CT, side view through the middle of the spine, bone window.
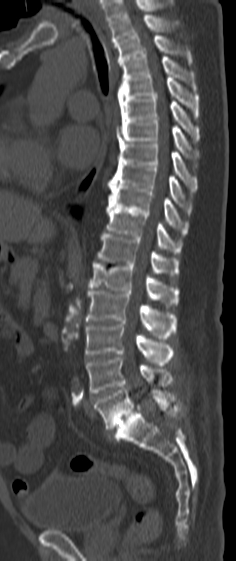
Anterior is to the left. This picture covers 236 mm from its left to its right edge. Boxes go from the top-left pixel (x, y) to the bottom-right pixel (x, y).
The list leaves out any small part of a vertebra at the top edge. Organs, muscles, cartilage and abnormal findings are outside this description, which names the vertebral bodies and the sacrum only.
Vertebral levels from the top down:
T1: (103, 0) to (124, 17) (only partly shown)
T2: (109, 18) to (132, 38)
T3: (117, 37) to (140, 59)
T4: (122, 57) to (147, 77)
T5: (124, 78) to (152, 97)
T6: (124, 99) to (155, 119)
T7: (124, 122) to (157, 140)
T8: (120, 145) to (157, 164)
T9: (122, 165) to (155, 188)
T10: (115, 186) to (150, 212)
T11: (108, 210) to (145, 234)
T12: (100, 235) to (137, 261)
L1: (93, 265) to (131, 290)
L2: (90, 291) to (128, 320)
L3: (87, 326) to (123, 353)
L4: (87, 358) to (124, 391)
L5: (97, 390) to (132, 426)
Sacrum and coccyx: (114, 411) to (197, 542)